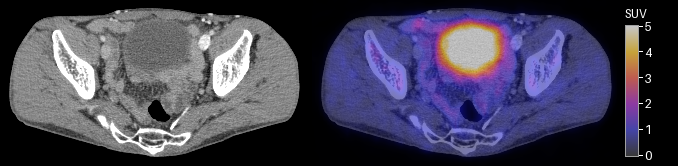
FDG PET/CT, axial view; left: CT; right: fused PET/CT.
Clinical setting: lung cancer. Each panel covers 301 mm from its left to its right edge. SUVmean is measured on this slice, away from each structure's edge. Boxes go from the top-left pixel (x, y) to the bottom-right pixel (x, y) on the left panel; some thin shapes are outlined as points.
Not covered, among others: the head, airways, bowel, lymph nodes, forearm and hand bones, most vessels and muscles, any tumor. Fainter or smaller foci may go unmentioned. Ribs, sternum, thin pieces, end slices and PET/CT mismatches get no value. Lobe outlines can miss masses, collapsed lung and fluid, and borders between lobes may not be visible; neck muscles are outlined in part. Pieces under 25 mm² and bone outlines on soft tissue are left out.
The slice passes through the pelvis.
Left external iliac artery at (209, 29) to (214, 34). Right external iliac artery: (100, 35) to (105, 40). The left external iliac vein is at (198, 34) to (210, 50). The right external iliac vein is at (101, 43) to (111, 59). The left gluteus maximus is at outline (289, 95) (293, 95) (293, 100) (284, 116) (241, 123) (200, 142) (191, 142) (195, 132) (229, 109) (279, 100), SUVmean 0.6. Right gluteus maximus, outline (21, 104) (56, 104) (79, 112) (105, 129) (116, 145) (106, 145) (73, 128) (31, 116), SUVmean 0.6. Left gluteus medius, (229, 41) to (293, 105), SUVmean 0.7. The right gluteus medius is at (14, 41) to (76, 105), SUVmean 0.7. Left gluteus minimus outline (260, 37) (268, 41) (264, 71) (253, 85) (237, 91) (254, 63): SUVmean 0.6. Right gluteus minimus, outline (41, 34) (48, 38) (51, 57) (60, 73) (70, 81) (73, 93) (54, 82) (41, 66) (37, 48) (37, 38), SUVmean 0.7. Left iliopsoas (211, 18) to (256, 54): SUVmean 0.6. Right iliopsoas (51, 20) to (97, 60): SUVmean 0.7. Left ilium (212, 31) to (251, 96): SUVmean 1.0. Right ilium (52, 31) to (94, 99) and (98, 115) to (107, 125): SUVmean 1.2. Sacrum, (111, 124) to (190, 153), SUVmean 0.6.
There is increased uptake at (130, 26) to (185, 71) (peak above SUV 5, the top of the scale).